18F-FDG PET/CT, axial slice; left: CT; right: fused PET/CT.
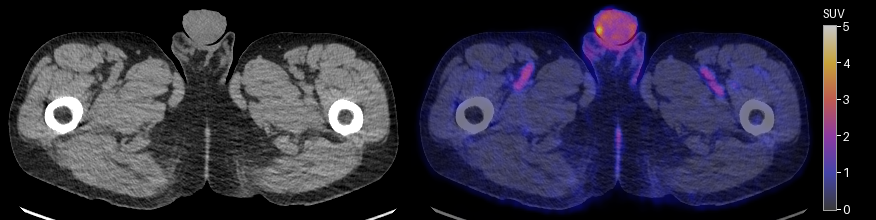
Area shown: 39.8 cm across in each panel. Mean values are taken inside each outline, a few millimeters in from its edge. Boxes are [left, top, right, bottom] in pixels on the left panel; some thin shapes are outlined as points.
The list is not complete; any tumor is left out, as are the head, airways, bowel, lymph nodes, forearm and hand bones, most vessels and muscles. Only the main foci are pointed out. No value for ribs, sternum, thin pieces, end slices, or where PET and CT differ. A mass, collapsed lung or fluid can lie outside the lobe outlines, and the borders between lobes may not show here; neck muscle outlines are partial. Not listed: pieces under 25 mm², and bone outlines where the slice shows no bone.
Level of the upper thighs, below the pelvic bones.
| Structure | Location | Uptake |
|---|---|---|
| left gluteus maximus | [273, 142, 356, 187] | SUVmean 0.4 |
| right gluteus maximus | [57, 137, 159, 193] | SUVmean 0.4 |
| left femur | [328, 99, 362, 135] | SUVmean 0.3 |
| right femur | [45, 96, 82, 133] | SUVmean 0.3 |